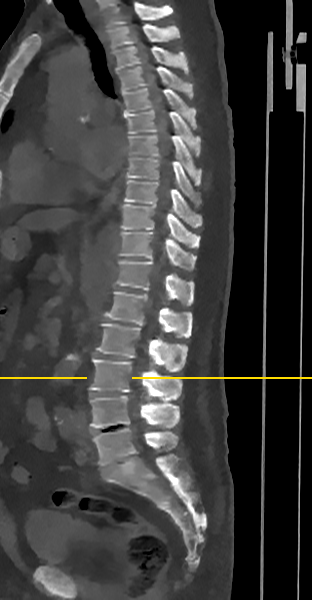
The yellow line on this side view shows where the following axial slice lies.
Level: L3.
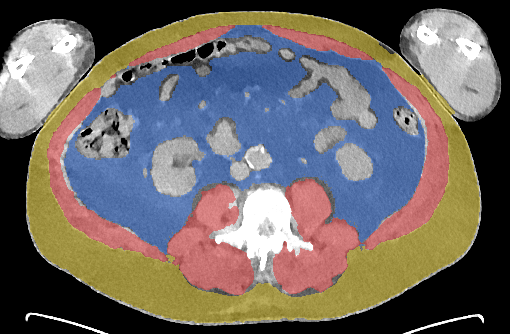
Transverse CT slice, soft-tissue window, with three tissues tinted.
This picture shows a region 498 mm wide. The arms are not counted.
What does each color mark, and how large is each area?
Blue: visceral fat, 346 cm²
Red: skeletal muscle, 208 cm²
Yellow: subcutaneous fat, 298 cm²